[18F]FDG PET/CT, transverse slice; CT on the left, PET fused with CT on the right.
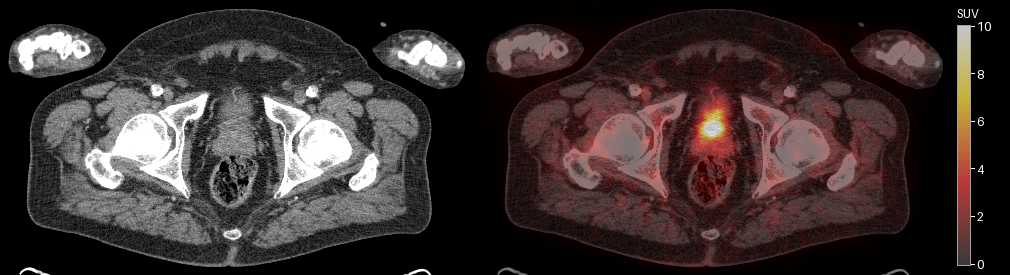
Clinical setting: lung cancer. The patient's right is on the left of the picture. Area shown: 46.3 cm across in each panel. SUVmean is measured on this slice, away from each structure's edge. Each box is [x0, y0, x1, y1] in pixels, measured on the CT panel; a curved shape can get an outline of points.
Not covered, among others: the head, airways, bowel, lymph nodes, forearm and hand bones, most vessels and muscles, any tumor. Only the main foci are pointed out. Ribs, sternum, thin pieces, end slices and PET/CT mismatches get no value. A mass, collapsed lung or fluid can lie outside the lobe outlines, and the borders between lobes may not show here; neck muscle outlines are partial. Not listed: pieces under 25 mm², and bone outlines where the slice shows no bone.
Pelvic level.
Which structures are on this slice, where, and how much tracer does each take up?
[{"structure": "urinary bladder", "location": "[217, 90, 254, 131]", "uptake": "peak above SUV 10, the top of the scale"}, {"structure": "left femoral artery", "location": "[306, 85, 317, 97]"}, {"structure": "right femoral artery", "location": "[152, 85, 162, 95]"}, {"structure": "left femoral vein", "location": "[293, 90, 306, 104]"}, {"structure": "right femoral vein", "location": "[163, 88, 172, 100]"}, {"structure": "left gluteus maximus", "location": "[261, 181, 400, 244]", "uptake": "SUVmean 0.7"}, {"structure": "right gluteus maximus", "location": "[64, 182, 205, 243]", "uptake": "SUVmean 0.8"}, {"structure": "right gluteus medius", "location": "[64, 147, 86, 172]"}, {"structure": "left iliopsoas", "location": "[321, 91, 352, 129]", "uptake": "SUVmean 0.9"}, {"structure": "right iliopsoas", "location": "[109, 88, 148, 107]", "uptake": "SUVmean 1.0"}, {"structure": "left hip bone around the acetabulum", "location": "outline 264,98 299,108 308,114 308,124 295,131 291,147 298,156 300,154 323,171 317,177 296,184 282,197 275,193 283,181 286,163 283,134 267,115", "uptake": "SUVmean 1.4"}, {"structure": "right hip bone around the acetabulum", "location": "outline 201,94 206,94 202,113 189,122 183,133 180,170 186,187 184,195 168,181 153,177 141,167 143,162 162,156 175,143 175,130 165,120 163,123 156,117 160,115 158,111 191,101", "uptake": "SUVmean 1.5"}, {"structure": "coccyx or lowest sacrum", "location": "[223, 230, 242, 240]"}, {"structure": "left femur", "location": "[297, 119, 352, 169] and [350, 154, 377, 189]", "uptake": "SUVmean 0.8"}, {"structure": "right femur", "location": "[85, 113, 170, 187]", "uptake": "SUVmean 0.9"}]
On PET there is increased uptake at [221, 109, 247, 139], in or next to the urinary bladder (peak above SUV 10, the top of the scale).